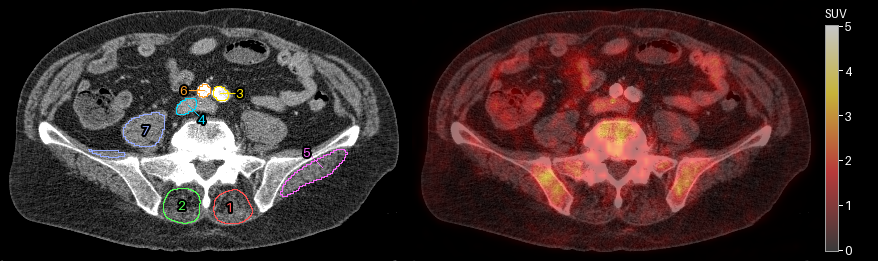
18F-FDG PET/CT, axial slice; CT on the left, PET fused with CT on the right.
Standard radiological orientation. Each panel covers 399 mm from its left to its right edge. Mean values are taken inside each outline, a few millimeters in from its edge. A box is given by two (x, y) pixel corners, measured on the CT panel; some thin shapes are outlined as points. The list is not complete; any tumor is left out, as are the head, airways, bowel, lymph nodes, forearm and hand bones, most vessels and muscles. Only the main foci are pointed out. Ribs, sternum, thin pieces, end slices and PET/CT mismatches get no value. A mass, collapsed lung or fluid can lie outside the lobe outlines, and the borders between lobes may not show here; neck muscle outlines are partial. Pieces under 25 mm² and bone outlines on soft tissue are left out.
Pelvic level.
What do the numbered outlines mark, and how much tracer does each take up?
1: left deep back muscles, SUVmean 0.7
2: right deep back muscles, SUVmean 0.6
3: left common iliac artery
4: right common iliac vein, SUVmean 2.0
5: left gluteus medius, SUVmean 0.5
6: right common iliac artery
7: right psoas and iliacus, SUVmean 0.7
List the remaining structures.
Left common iliac vein: (196, 100)-(216, 111)
Right gluteus medius: outline (54, 146) (111, 170) (128, 187) (127, 196) (65, 165) (52, 156) (51, 147); SUVmean 0.7
Left psoas: (240, 110)-(282, 148); SUVmean 0.9
Left iliacus: (280, 150)-(289, 154)
Left ilium: outline (353, 126) (358, 127) (358, 134) (352, 145) (339, 146) (293, 169) (276, 191) (272, 205) (260, 211) (254, 195) (262, 185) (263, 170) (271, 158) (298, 158) (312, 154); SUVmean 2.0
Right ilium: outline (42, 123) (50, 124) (89, 154) (108, 160) (136, 158) (142, 176) (161, 197) (156, 214) (148, 213) (137, 203) (128, 184) (115, 169) (67, 146) (43, 142) (39, 131); SUVmean 2.0
Sacrum: (142, 149)-(264, 200); SUVmean 1.8
Vertebra: (173, 120)-(235, 151) and (222, 180)-(233, 182) and (177, 181)-(188, 183); SUVmean 2.4